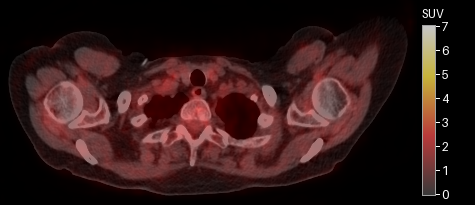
18F-FDG PET/CT, axial view; fused image.
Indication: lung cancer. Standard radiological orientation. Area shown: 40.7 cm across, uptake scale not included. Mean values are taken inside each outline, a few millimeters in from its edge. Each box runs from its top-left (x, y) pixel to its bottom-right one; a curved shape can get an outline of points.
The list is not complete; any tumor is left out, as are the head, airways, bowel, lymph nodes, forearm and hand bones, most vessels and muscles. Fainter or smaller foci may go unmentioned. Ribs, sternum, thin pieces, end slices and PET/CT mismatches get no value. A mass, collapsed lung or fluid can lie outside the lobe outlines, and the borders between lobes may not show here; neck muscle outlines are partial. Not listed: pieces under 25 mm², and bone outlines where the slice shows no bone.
Level of the thoracic inlet.
Upper lobe of the left lung, (217, 94) to (258, 136), mean SUV 0.8. Upper lobe of the right lung at (146, 94) to (185, 118). The left lobe of the thyroid is at (199, 65) to (213, 78). Right lobe of the thyroid at (180, 65) to (198, 84). The left paraspinal muscles are at (199, 144) to (224, 164), mean SUV 1.1. Right paraspinal muscles, (163, 142) to (187, 163), mean SUV 1.0. The left clavicle is at (263, 85) to (275, 107). The right clavicle is at (118, 91) to (130, 113). Left humerus (312, 78) to (350, 121): mean SUV 0.6. Right humerus, (43, 81) to (83, 124), mean SUV 0.9. Left scapula (287, 104) to (330, 127) and (301, 138) to (323, 161): mean SUV 1.0. The right scapula is at (66, 100) to (109, 127) and (75, 139) to (96, 163), mean SUV 1.2. The vertebrae (parts of two levels) are at (180, 99) to (210, 119) and (162, 125) to (187, 146) and (205, 127) to (225, 147) and (185, 128) to (206, 164), mean SUV 1.9. Right ribs: (139, 96) to (147, 104) and (131, 114) to (147, 126) and (143, 130) to (167, 141). Left ribs at (251, 94) to (256, 101) and (257, 114) to (272, 127) and outline (217, 130) (225, 134) (230, 140) (236, 139) (238, 141) (239, 139) (262, 136) (269, 136) (269, 138) (259, 146) (239, 146) (227, 141).